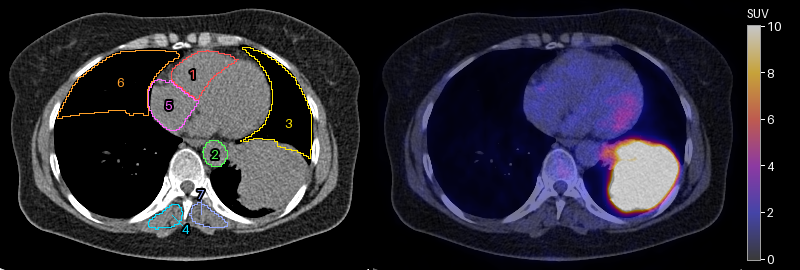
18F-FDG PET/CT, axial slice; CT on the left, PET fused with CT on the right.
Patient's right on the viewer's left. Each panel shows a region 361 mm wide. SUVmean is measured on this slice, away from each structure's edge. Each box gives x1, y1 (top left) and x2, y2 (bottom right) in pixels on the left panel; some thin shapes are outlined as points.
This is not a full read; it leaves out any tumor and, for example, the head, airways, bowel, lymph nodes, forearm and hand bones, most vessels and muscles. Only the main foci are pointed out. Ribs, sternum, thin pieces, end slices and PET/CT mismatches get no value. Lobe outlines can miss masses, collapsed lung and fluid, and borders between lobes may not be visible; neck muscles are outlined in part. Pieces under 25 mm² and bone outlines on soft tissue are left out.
The slice passes through the chest.
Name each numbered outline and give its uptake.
1: right ventricle, SUVmean about 1.5
2: aorta, SUVmean about 1.6
3: left upper lobe, SUVmean about 0.6
4: right deep back muscles, SUVmean about 0.7
5: right atrium, SUVmean about 1.6
6: right middle lobe, SUVmean about 0.3
7: left deep back muscles, SUVmean about 0.8
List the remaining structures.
Left lower lobe: outline 243,159 247,159 240,167 234,188 238,201 253,212 276,208 271,212 259,216 240,215 226,206 215,192 212,171 228,160 242,162 and x1=278 y1=153 x2=310 y2=207
Right lower lobe: x1=54 y1=111 x2=181 y2=216; SUVmean about 0.5
Myocardium: outline 237,60 250,60 262,68 270,82 271,99 267,113 256,126 238,135 229,135 225,128 241,124 259,109 263,96 259,76 248,67 240,67 205,100 204,107 200,106 199,99 209,82; SUVmean about 2.2
Left atrium: x1=189 y1=110 x2=222 y2=133; SUVmean about 1.6
Left ventricle: x1=205 y1=68 x2=262 y2=127; SUVmean about 2.1
Sternum: x1=174 y1=43 x2=183 y2=47
Vertebrae (parts of two levels): x1=162 y1=148 x2=205 y2=207 and x1=183 y1=200 x2=191 y2=218; SUVmean about 2.0
Right ribs: x1=75 y1=59 x2=99 y2=76 and x1=49 y1=104 x2=59 y2=129 and x1=51 y1=154 x2=59 y2=179 and outline 165,177 168,178 170,185 162,198 159,209 141,220 130,222 157,197 and x1=69 y1=196 x2=101 y2=223
Left ribs: x1=265 y1=50 x2=288 y2=67 and x1=308 y1=97 x2=318 y2=118 and x1=312 y1=140 x2=318 y2=164 and outline 206,178 217,198 228,209 247,221 234,220 215,209 203,187 and x1=280 y1=187 x2=304 y2=216
An area of increased uptake lies in the chest, left of the midline, next to the left upper lobe and the left lower lobe, covering x1=227 y1=135 x2=307 y2=216; peak over SUV 10, where the scale ends.